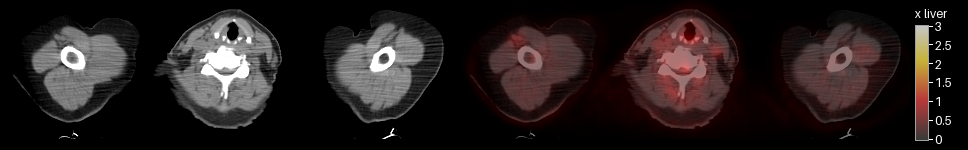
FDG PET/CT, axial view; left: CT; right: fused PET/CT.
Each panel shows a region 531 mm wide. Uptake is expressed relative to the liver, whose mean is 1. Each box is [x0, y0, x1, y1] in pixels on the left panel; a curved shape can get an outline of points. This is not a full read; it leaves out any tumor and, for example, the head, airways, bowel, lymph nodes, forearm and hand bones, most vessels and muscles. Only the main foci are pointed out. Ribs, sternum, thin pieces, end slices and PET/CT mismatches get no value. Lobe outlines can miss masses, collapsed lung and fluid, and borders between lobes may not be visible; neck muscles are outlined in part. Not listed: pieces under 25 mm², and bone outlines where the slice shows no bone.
Level of the middle cervical spine.
Anatomy and uptake:
Left deep back muscles (part): [231, 85, 246, 101]
Right deep back muscles (part): [199, 83, 214, 98]
Left humerus: [371, 46, 395, 70]; mean uptake 0.3 times the liver's
Right humerus: [60, 46, 84, 68]; mean uptake 0.3 times the liver's
Cervical vertebrae (parts of two levels): [200, 47, 247, 68] and [202, 65, 231, 79] and [235, 67, 247, 73] and [219, 73, 247, 94]; mean uptake 0.5 times the liver's